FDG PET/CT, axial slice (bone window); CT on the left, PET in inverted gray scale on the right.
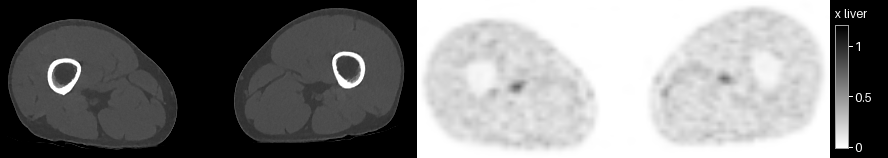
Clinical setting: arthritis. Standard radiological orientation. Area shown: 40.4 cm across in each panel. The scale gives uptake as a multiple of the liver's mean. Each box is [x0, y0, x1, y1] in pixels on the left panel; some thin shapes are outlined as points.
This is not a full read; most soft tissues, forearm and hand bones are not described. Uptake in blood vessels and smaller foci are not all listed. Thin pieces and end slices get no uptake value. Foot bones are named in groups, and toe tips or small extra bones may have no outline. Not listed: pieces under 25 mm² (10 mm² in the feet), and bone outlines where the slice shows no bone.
The slice passes through the thighs.
Outlined structures:
Left femur: [331, 49, 367, 88]; mean uptake 0.1 times the liver's
Right femur: [47, 57, 81, 94]; mean uptake 0.1 times the liver's